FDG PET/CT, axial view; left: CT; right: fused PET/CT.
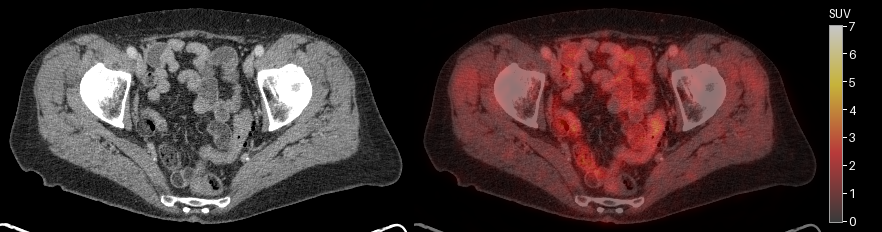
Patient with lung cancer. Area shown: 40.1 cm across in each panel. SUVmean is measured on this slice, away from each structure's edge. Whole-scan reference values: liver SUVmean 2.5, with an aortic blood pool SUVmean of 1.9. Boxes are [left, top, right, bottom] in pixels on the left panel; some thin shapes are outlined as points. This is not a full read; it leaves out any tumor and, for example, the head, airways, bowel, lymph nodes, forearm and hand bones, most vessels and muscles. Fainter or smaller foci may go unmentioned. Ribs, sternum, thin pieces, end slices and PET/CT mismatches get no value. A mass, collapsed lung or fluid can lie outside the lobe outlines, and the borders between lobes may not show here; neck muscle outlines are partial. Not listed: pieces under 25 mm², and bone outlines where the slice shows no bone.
The slice passes through the pelvis.
Structures:
Left external iliac or femoral artery: [254, 45, 263, 56]
Right external iliac or femoral artery: [126, 46, 137, 57]
Left external iliac or femoral vein: [243, 54, 254, 76]
Right external iliac or femoral vein: [135, 57, 145, 77]
Left gluteus maximus: outline 352,118 356,122 357,141 350,153 307,165 271,187 251,196 241,196 241,186 276,162 287,149 334,131; mean SUV 0.9
Right gluteus maximus: outline 43,120 57,128 88,135 110,151 128,158 153,183 159,202 147,201 131,188 52,150 41,133; mean SUV 0.9
Left gluteus medius: outline 323,54 334,55 345,68 350,82 348,104 353,117 325,133 292,137 294,131 313,123 331,105 331,83 317,61; mean SUV 1.3
Right gluteus medius: [35, 55, 77, 128] and [92, 129, 102, 134]; mean SUV 1.4
Left gluteus minimus: outline 312,57 316,58 322,72 325,97 319,110 308,121 297,124 314,91; mean SUV 1.4
Right gluteus minimus: [66, 62, 94, 117]; mean SUV 1.4
Left iliopsoas muscle: [260, 37, 297, 65]; mean SUV 1.0
Right iliopsoas muscle: [89, 38, 131, 71]; mean SUV 0.8
Left iliac bone and acetabulum: [258, 63, 311, 130]; mean SUV 0.8
Right iliac bone and acetabulum: [80, 63, 129, 127]; mean SUV 1.0
Sacrum: [161, 195, 229, 211]